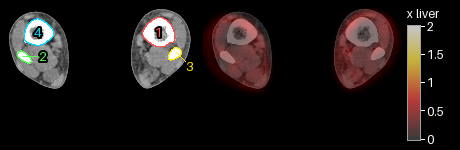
FDG PET/CT, axial view; left: CT; right: fused PET/CT.
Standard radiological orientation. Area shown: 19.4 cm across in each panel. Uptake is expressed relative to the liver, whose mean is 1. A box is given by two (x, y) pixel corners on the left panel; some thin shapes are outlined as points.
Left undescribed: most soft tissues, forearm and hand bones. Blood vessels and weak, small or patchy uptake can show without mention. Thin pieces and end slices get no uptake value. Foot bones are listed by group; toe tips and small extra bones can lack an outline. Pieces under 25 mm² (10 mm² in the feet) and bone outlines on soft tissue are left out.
Lower legs.
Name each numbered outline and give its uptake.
1: left tibia, mean uptake 0.1 times the liver's
2: right fibula
3: left fibula
4: right tibia, mean uptake 0.2 times the liver's